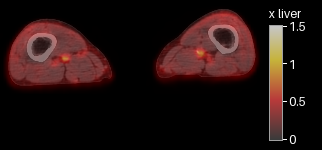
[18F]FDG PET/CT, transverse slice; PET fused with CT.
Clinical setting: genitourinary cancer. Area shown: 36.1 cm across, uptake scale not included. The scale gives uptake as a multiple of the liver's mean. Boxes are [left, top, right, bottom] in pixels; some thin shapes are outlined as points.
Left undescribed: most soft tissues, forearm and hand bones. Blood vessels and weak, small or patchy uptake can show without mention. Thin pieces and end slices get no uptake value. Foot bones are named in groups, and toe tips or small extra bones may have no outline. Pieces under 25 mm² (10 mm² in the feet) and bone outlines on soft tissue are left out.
The slice passes through the thighs.
The left femur is at [208, 24, 238, 53], about 0.1 x liver. Right femur, [27, 33, 56, 61], about 0.1 x liver.